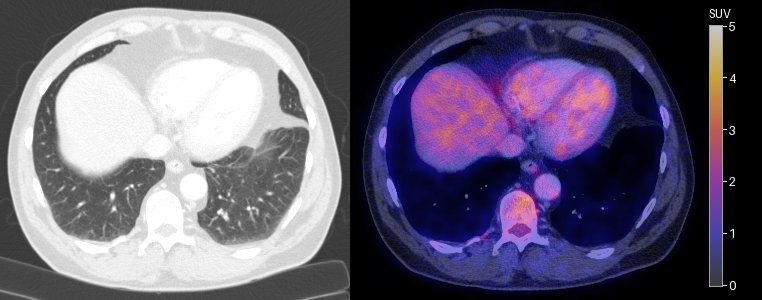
FDG PET/CT, axial slice (lung window); left: CT; right: fused PET/CT.
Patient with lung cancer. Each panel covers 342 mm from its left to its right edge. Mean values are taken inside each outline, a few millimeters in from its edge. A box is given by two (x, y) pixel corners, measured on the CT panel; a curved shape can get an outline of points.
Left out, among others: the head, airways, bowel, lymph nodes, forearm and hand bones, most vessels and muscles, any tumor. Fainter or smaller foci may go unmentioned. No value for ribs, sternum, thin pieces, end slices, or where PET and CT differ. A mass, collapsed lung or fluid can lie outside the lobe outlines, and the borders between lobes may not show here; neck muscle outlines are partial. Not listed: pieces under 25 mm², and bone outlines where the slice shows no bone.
Lower chest and upper abdomen.
[{"structure": "liver", "location": "(57, 64)-(153, 168)", "uptake": "SUVmean 2.2"}, {"structure": "left lower lobe", "location": "(195, 122)-(308, 245)", "uptake": "SUVmean 0.4, well below the liver"}, {"structure": "right lower lobe", "location": "outline (65, 69) (71, 72) (57, 92) (54, 114) (60, 152) (69, 162) (85, 173) (102, 173) (128, 158) (164, 161) (164, 175) (142, 198) (133, 228) (128, 234) (108, 242) (66, 234) (55, 222) (35, 172) (32, 136) (38, 104) (51, 82)", "uptake": "SUVmean 0.5, well below the liver"}, {"structure": "right middle lobe", "location": "outline (117, 39) (127, 43) (117, 44) (108, 54) (78, 66) (73, 71) (68, 68) (75, 59) (89, 50)"}, {"structure": "left upper lobe", "location": "(277, 70)-(307, 123)"}, {"structure": "myocardium", "location": "(185, 69)-(264, 154)", "uptake": "SUVmean 1.9, similar to the liver"}, {"structure": "left ventricle", "location": "(203, 76)-(254, 135)", "uptake": "SUVmean 2.4, similar to the liver"}, {"structure": "right ventricle", "location": "(154, 58)-(237, 118)", "uptake": "SUVmean 1.9, similar to the liver"}, {"structure": "aorta", "location": "(180, 173)-(207, 198)", "uptake": "SUVmean 1.6, below the liver"}, {"structure": "inferior vena cava", "location": "(142, 135)-(170, 157)", "uptake": "SUVmean 1.7, below the liver"}, {"structure": "left deep back muscles", "location": "(171, 247)-(234, 277)", "uptake": "SUVmean 0.7"}, {"structure": "right deep back muscles", "location": "(94, 246)-(162, 275)", "uptake": "SUVmean 0.8"}, {"structure": "vertebra", "location": "(139, 191)-(193, 253)", "uptake": "SUVmean 2.3"}, {"structure": "right ribs", "location": "(40, 78)-(50, 94) and (26, 127)-(31, 148) and (34, 179)-(45, 206) and (77, 241)-(108, 252)"}, {"structure": "left ribs", "location": "(306, 107)-(314, 128) and (306, 153)-(311, 172) and (282, 199)-(301, 228) and (234, 249)-(258, 257)"}]